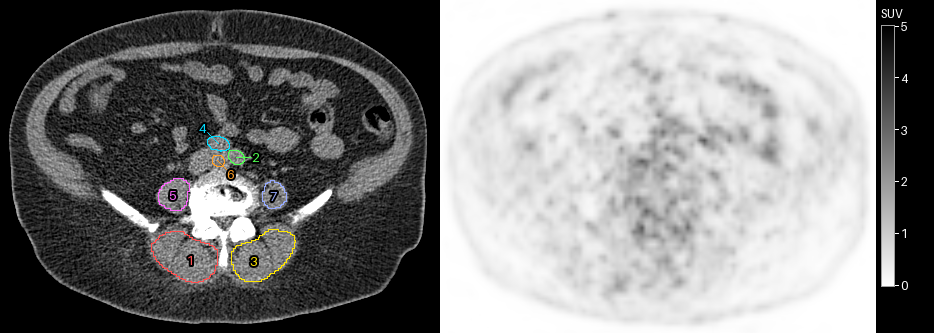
FDG PET/CT, axial view; CT on the left, PET in inverted gray scale on the right.
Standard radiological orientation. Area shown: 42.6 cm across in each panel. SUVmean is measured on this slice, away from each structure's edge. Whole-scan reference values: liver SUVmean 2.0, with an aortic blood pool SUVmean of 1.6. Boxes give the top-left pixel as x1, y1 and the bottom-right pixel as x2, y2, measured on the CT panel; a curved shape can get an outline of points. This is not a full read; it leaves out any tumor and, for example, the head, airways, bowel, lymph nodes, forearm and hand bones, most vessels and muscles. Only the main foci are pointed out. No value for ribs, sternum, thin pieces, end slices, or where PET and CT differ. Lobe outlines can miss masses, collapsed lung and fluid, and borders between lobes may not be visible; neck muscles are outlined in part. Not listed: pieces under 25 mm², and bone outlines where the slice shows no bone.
Lower abdomen, at the iliac crests.
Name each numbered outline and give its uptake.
1: right paraspinal muscles, mean SUV 0.9
2: left common iliac artery
3: left paraspinal muscles, mean SUV 0.8
4: right common iliac artery, mean SUV 1.5, below the liver
5: right psoas muscle, mean SUV 1.0
6: left common iliac vein
7: left psoas muscle, mean SUV 0.8
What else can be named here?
Right common iliac vein: x1=188 y1=150 x2=212 y2=174; mean SUV 2.0, similar to the liver
Left iliac bone: outline 327,188 331,188 331,194 326,201 317,210 291,224 293,221 291,215 312,202
Right iliac bone: outline 102,188 112,192 148,222 154,223 157,226 155,230 150,231 131,221 126,214 105,201
Vertebrae (parts of two levels): x1=182 y1=185 x2=244 y2=239 and x1=230 y1=217 x2=254 y2=236 and x1=231 y1=228 x2=246 y2=241 and x1=202 y1=229 x2=217 y2=238 and x1=221 y1=248 x2=226 y2=265; mean SUV 2.0